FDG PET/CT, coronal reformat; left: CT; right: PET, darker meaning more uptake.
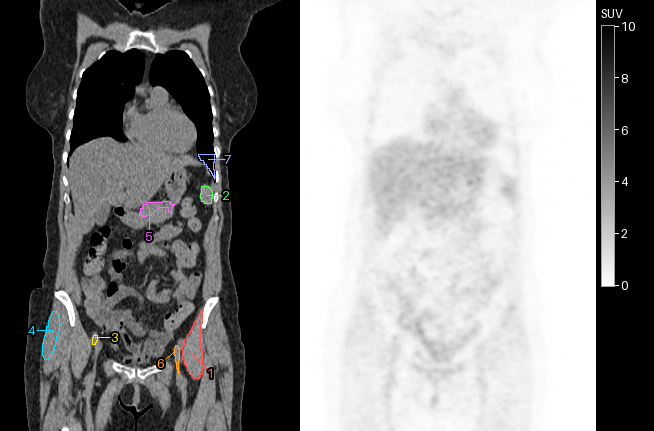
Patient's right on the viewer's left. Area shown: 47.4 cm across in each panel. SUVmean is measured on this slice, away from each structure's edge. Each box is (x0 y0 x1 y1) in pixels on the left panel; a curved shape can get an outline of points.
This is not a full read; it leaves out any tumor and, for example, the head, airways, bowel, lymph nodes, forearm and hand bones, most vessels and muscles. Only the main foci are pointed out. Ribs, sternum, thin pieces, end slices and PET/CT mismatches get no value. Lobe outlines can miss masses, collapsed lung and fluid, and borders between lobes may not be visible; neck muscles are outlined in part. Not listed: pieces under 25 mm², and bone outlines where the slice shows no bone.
The plane lies in the front part of the trunk.
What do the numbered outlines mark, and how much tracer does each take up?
1: left iliopsoas, SUVmean about 0.9
2: spleen, SUVmean about 1.9, similar to the liver
3: right external iliac or femoral artery
4: right gluteus medius, SUVmean about 1.0
5: pancreas, SUVmean about 2.2, similar to the liver
6: left external iliac or femoral vein
7: left lower lobe
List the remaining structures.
Gallbladder: (95 206 109 224); SUVmean about 1.7, below the liver
Liver: (68 137 192 233); SUVmean about 2.2
Right lower lobe: (70 146 75 151)
Right middle lobe: (70 97 127 145); SUVmean about 0.3, well below the liver
Left upper lobe: (150 51 213 153); SUVmean about 0.4, well below the liver
Right upper lobe: (76 49 142 98); SUVmean about 0.4, well below the liver
Stomach: (164 169 186 203) and (125 208 170 228); SUVmean about 1.9, similar to the liver
Myocardium: outline 165,105 178,107 185,112 196,127 196,141 185,153 173,153 170,151 156,132 156,111; SUVmean about 1.4, below the liver
Right atrium: (121 99 138 136); SUVmean about 1.3, below the liver
Left ventricle: (164 112 192 149); SUVmean about 1.9, similar to the liver
Right ventricle: (131 94 167 151); SUVmean about 1.5, below the liver
Aorta: (135 86 145 96)
Left external iliac or femoral artery: (178 337 182 348)
Right external iliac or femoral vein: (94 341 100 359)
Pulmonary artery: (151 86 167 96); SUVmean about 1.4, below the liver
Left gluteus medius: (210 317 225 351); SUVmean about 1.0
Left gluteus minimus: (207 313 216 331); SUVmean about 1.1
Right gluteus minimus: (59 304 68 342); SUVmean about 0.9
Right iliopsoas: (69 319 92 378); SUVmean about 0.9
Left pubic bone: (138 362 163 379); SUVmean about 1.7
Left ilium: outline 212,296 216,296 216,303 211,307 204,327 201,327 201,324 203,323 204,305; SUVmean about 1.3
Right ilium: (55 290 73 325); SUVmean about 1.2
Right pubic bone: (112 362 134 378); SUVmean about 1.7
Right femur: (61 427 68 430)
Sternum: (127 32 157 51)
Right ribs: (98 52 104 59) and (79 69 83 76) and (73 90 75 98) and (69 111 73 119) and (67 131 69 140) and (62 152 66 162) and (63 176 66 185) and (64 193 68 201)
Left ribs: (186 51 190 57) and (200 69 204 76) and (208 86 212 95) and (212 107 214 115) and (213 127 216 136) and (214 148 218 156) and (215 172 217 181) and (214 193 216 200)